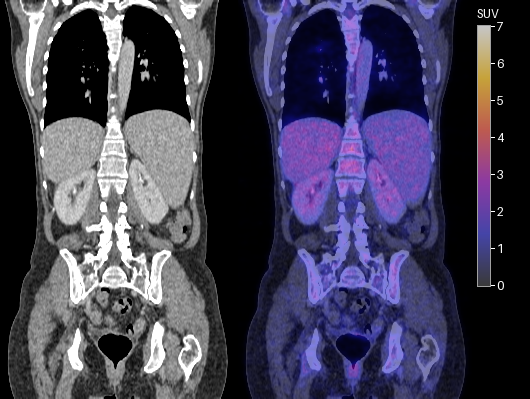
FDG PET/CT, coronal view; CT on the left, PET fused with CT on the right.
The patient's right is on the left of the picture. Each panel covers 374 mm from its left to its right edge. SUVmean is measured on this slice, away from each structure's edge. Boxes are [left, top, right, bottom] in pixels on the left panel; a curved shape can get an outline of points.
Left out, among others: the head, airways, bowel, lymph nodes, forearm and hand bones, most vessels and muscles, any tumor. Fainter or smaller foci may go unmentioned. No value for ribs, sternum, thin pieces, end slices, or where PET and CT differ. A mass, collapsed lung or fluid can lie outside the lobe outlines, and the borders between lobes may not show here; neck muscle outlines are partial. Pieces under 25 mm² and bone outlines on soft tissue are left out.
The plane lies in the back part of the trunk.
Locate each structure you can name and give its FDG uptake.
The left kidney is at [129, 159, 167, 224], SUVmean 2.0, similar to the liver. Right kidney [54, 170, 95, 224]: SUVmean 2.0, similar to the liver. The liver is at [43, 118, 103, 183], SUVmean 2.1. Left lower lobe, [126, 45, 190, 121], SUVmean 0.6, well below the liver. Right lower lobe, [44, 47, 108, 126], SUVmean 0.6, well below the liver. Left upper lobe, [123, 6, 182, 65], SUVmean 0.5, well below the liver. The right upper lobe is at [48, 11, 105, 61], SUVmean 0.5, well below the liver. The spleen is at [127, 111, 192, 207], SUVmean 1.9, similar to the liver. The aorta is at [118, 39, 134, 117], SUVmean 1.6, below the liver. Left gluteus maximus, [195, 300, 206, 336] and [181, 393, 184, 396], SUVmean 0.6. The right gluteus maximus is at [28, 285, 51, 396], SUVmean 0.6. The left gluteus medius is at [163, 259, 198, 334], SUVmean 0.7. Right gluteus medius, [50, 255, 68, 312], SUVmean 0.6. Left psoas at [127, 182, 137, 213]. The right psoas is at [83, 180, 96, 224], SUVmean 0.7. Left ilium [147, 249, 170, 302]: SUVmean 1.8. Left hip bone [144, 322, 164, 372]: SUVmean 1.5. The right ilium is at [59, 249, 82, 302], SUVmean 1.7. Right hip bone [67, 328, 82, 370]: SUVmean 1.3. Sacrum [101, 253, 148, 297] and [76, 253, 106, 297]: SUVmean 1.4. The right clavicle is at [63, 0, 70, 5]. Left femur [178, 335, 200, 379]: SUVmean 0.7. The left humerus is at [179, 0, 201, 8], SUVmean 0.6. The right humerus is at [19, 0, 46, 16], SUVmean 0.6. Left scapula [180, 6, 195, 18] and [198, 60, 201, 80]: SUVmean 1.4. Right scapula, outline 41,11 43,11 43,16 34,39 29,71 29,83 33,93 29,95 25,72 26,52 29,44 29,17 39,15 and [51, 0, 57, 5], SUVmean 1.3. Vertebrae (parts of 14 levels) [102, 0, 118, 3] and [90, 0, 107, 10] and [115, 0, 129, 8] and [104, 17, 120, 29] and [105, 30, 120, 42] and [108, 43, 120, 57] and [109, 56, 117, 63] and [110, 118, 115, 121] and [106, 124, 121, 138] and [102, 140, 125, 156] and [97, 159, 127, 177] and [97, 180, 125, 196] and [99, 202, 105, 211] and [119, 202, 126, 211] and outline 102,215 105,215 111,227 108,241 105,239 105,232 103,229 87,229 91,225 98,225 102,220 and [116, 215, 131, 243] and [116, 232, 129, 252] and [97, 234, 111, 252]: SUVmean 2.2. Right ribs at [71, 2, 90, 12] and [99, 17, 101, 20] and [54, 22, 59, 29] and [47, 37, 51, 44] and [44, 52, 47, 61] and [43, 67, 46, 74] and [43, 82, 45, 89] and [43, 97, 45, 108] and [40, 120, 42, 130] and [40, 148, 42, 156] and [43, 182, 45, 188]. Left ribs: [131, 0, 156, 8] and [120, 15, 123, 20] and [165, 15, 171, 21] and [175, 30, 179, 36] and [180, 45, 184, 51] and [183, 60, 187, 66] and [184, 77, 187, 83] and [186, 96, 189, 104] and [191, 120, 193, 130] and [193, 154, 195, 162] and [191, 191, 192, 198].